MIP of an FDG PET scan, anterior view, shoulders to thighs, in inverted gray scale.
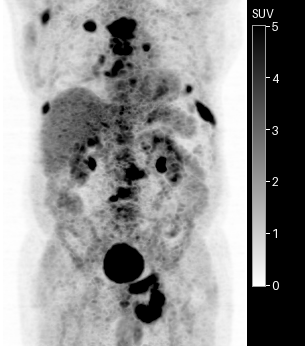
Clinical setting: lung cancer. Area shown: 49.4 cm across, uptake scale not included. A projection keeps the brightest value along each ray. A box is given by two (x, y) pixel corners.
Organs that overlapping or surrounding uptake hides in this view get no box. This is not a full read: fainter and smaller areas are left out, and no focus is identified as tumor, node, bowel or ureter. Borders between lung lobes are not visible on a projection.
| Structure | Location | Uptake |
|---|---|---|
| heart | (100, 62)-(183, 108) | SUV up to 4.4 here |
| liver | (40, 87)-(158, 180) | around SUV 3.0 as projected |
| left kidney | (144, 125)-(189, 191) | peak above the display maximum of SUV 5 |
| right kidney | (65, 125)-(105, 190) | peak above the display maximum of SUV 5 |
| bladder | (101, 242)-(157, 294) | peak above the display maximum of SUV 5 |
Increased uptake over the left pelvic bone covers (133, 288)-(165, 323) (peak above the display maximum of SUV 5). Focal uptake over the spine, at (108, 186)-(134, 202): peak above the display maximum of SUV 5. An area of increased uptake lies over the sternum, covering (104, 16)-(136, 40); peak above the display maximum of SUV 5. There is a focus of increased uptake over a left rib (peak above the display maximum of SUV 5), at (195, 101)-(214, 124). A focus of increased uptake lies over the spine, at (108, 37)-(133, 61); peak above the display maximum of SUV 5. There is a focus of increased uptake in the right lung field, in or next to the upper lobe of the right lung (peak above the display maximum of SUV 5), at (82, 19)-(96, 32).
Further areas of uptake project over the abdomen or pelvis at (119, 300)-(129, 306); SUV up to 4.7 here.